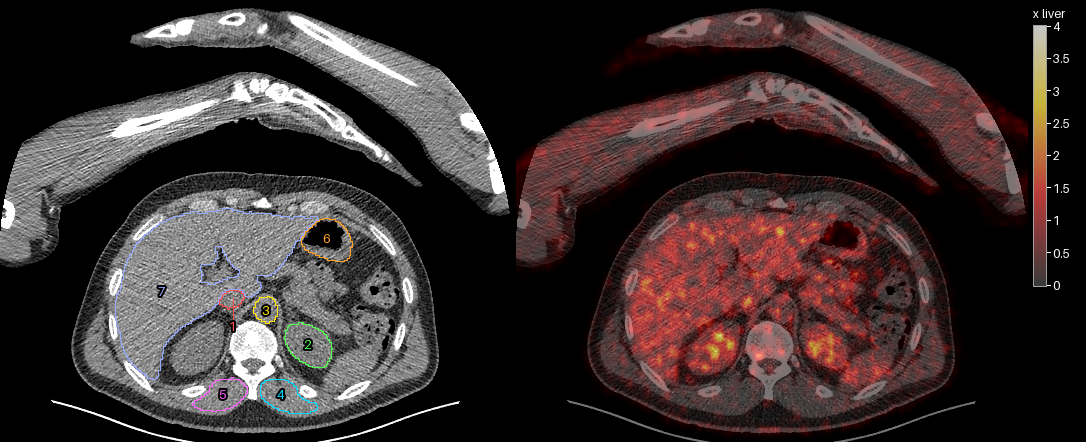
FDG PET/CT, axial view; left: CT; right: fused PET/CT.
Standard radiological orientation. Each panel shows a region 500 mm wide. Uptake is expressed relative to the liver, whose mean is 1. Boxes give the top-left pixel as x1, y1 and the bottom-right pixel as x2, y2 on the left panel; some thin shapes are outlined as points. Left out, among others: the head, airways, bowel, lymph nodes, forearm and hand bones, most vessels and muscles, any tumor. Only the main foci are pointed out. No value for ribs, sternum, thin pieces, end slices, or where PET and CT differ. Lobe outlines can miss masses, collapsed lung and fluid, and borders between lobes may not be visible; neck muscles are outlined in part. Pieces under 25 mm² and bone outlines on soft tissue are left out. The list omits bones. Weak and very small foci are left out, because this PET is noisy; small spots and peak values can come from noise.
The slice passes through the abdomen.
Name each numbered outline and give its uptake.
1: inferior vena cava, mean uptake 1.4 times the liver's
2: left kidney, mean uptake 1.4 times the liver's
3: aorta, mean uptake 0.8 times the liver's
4: left deep back muscles, mean uptake 0.1 times the liver's
5: right deep back muscles, mean uptake 0.1 times the liver's
6: stomach, mean uptake 0.6 times the liver's; within 1 cm of its outline or inside it: peak uptake 2.2 times the liver's mean
7: liver, here 1.0 times the whole liver's mean
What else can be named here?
Left adrenal gland: x1=287 y1=308 x2=294 y2=319
Right adrenal gland: x1=221 y1=308 x2=234 y2=313
Right kidney: x1=172 y1=322 x2=223 y2=373; mean uptake 1.4 times the liver's
Pancreas: outline 285,264 295,264 307,271 311,277 309,283 317,290 318,300 347,322 349,336 330,332 293,304 290,295 293,276 284,272 282,267; mean uptake 0.8 times the liver's
Spleen: x1=324 y1=347 x2=378 y2=389; mean uptake 0.9 times the liver's
Portal and splenic vein: x1=207 y1=270 x2=228 y2=283 and x1=284 y1=293 x2=292 y2=304
On PET there is increased uptake at x1=293 y1=341 x2=303 y2=355, x1=311 y1=349 x2=317 y2=360 and x1=313 y1=334 x2=316 y2=345, in or next to the left kidney (brightest of these: peak uptake 2.7 times the liver's mean). Increased uptake in or close to the right kidney lies at x1=191 y1=345 x2=203 y2=358, x1=198 y1=332 x2=207 y2=341 and x1=211 y1=340 x2=217 y2=349; highest among them: peak uptake 3.5 times the liver's mean.